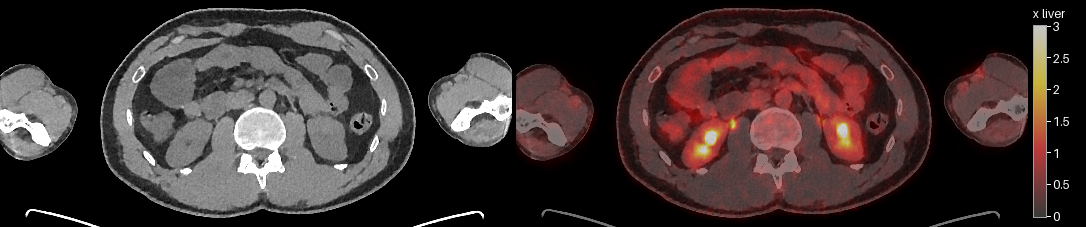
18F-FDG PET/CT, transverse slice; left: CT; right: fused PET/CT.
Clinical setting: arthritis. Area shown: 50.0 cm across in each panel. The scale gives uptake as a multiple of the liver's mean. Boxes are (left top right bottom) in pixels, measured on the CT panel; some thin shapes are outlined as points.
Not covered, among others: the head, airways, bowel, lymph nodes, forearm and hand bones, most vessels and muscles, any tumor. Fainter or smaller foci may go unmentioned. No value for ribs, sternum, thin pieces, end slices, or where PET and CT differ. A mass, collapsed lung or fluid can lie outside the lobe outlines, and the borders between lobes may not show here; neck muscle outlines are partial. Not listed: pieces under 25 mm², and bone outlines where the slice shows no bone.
Abdomen.
[{"structure": "left kidney", "location": "(308 117 346 159)", "uptake": "mean uptake 1.7 times the liver's"}, {"structure": "right kidney", "location": "(166 121 209 166)", "uptake": "mean uptake 2.0 times the liver's"}, {"structure": "aorta", "location": "(259 90 275 106)", "uptake": "mean uptake 0.7 times the liver's"}, {"structure": "inferior vena cava", "location": "(232 93 252 109)"}, {"structure": "left deep back muscles", "location": "(269 162 348 202)", "uptake": "mean uptake 0.2 times the liver's"}, {"structure": "right deep back muscles", "location": "(171 169 256 205)", "uptake": "mean uptake 0.2 times the liver's"}, {"structure": "left psoas", "location": "(284 114 302 150)", "uptake": "mean uptake 0.2 times the liver's"}, {"structure": "right psoas", "location": "(212 119 233 158)", "uptake": "mean uptake 0.2 times the liver's away from the focus"}, {"structure": "left humerus", "location": "(451 91 511 130)", "uptake": "mean uptake 0.1 times the liver's"}, {"structure": "right humerus", "location": "(0 107 51 146)", "uptake": "mean uptake 0.1 times the liver's"}, {"structure": "vertebrae (parts of two levels)", "location": "(233 108 284 173) and (245 162 275 187)", "uptake": "mean uptake 0.6 times the liver's"}, {"structure": "right ribs", "location": "(132 68 143 82) and (127 111 131 125) and (144 152 154 165) and (181 169 191 173)"}, {"structure": "left ribs", "location": "(366 65 377 79) and (381 100 385 114) and (371 137 377 151) and (334 164 347 168)"}]
On PET there is increased uptake at (321 123 333 145), in or next to the left kidney (peak above 3 times the liver's mean, the top of the scale). On PET there is increased uptake at (181 130 201 154), in or next to the right kidney (peak above 3 times the liver's mean, the top of the scale).
There is a focus of increased uptake over the right psoas (peak uptake 2.5 times the liver's mean), at (215 121 218 127).